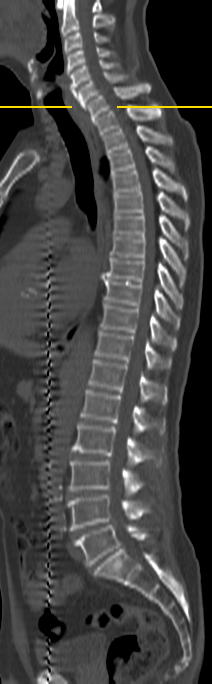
The yellow line on this side view shows where the following axial slice lies.
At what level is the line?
The line crosses the C7 vertebral body.
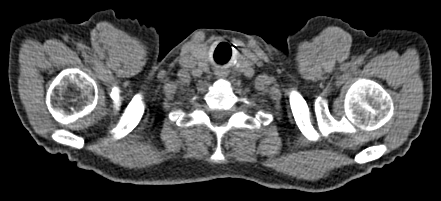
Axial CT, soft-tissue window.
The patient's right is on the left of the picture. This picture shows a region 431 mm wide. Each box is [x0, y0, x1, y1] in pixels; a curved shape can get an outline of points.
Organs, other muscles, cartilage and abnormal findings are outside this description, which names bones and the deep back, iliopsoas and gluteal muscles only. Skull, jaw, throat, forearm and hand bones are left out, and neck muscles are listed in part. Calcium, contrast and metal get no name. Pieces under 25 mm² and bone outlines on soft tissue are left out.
| Structure | Location |
|---|---|
| C7 vertebra | [204, 80, 251, 108] |
| part of T1 | outline 238,112 254,117 260,125 258,128 230,125 221,134 218,143 223,158 212,158 218,148 218,134 215,128 228,126 230,117 and [176, 111, 209, 125] |
| left clavicle | [290, 90, 322, 140] |
| right clavicle | [111, 94, 143, 138] |
| left humerus | [344, 79, 393, 130] |
| right humerus | [46, 68, 97, 124] |
| left scapula | [316, 100, 358, 138] and [355, 145, 386, 163] |
| right scapula | [53, 129, 83, 148] and [111, 89, 121, 120] |
| left deep back muscles (part) | [226, 128, 255, 156] |
| right deep back muscles (part) | [181, 126, 211, 153] |
| right rib | [170, 112, 180, 119] |
| left rib | [256, 112, 271, 124] |